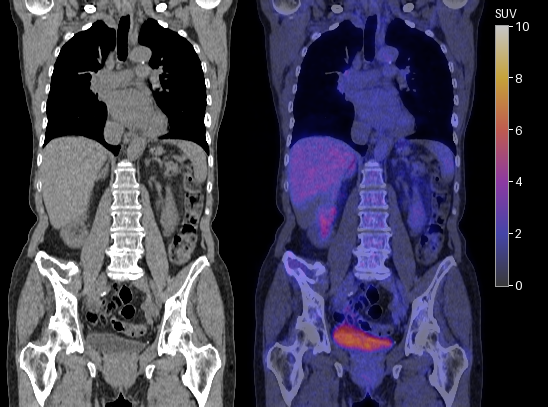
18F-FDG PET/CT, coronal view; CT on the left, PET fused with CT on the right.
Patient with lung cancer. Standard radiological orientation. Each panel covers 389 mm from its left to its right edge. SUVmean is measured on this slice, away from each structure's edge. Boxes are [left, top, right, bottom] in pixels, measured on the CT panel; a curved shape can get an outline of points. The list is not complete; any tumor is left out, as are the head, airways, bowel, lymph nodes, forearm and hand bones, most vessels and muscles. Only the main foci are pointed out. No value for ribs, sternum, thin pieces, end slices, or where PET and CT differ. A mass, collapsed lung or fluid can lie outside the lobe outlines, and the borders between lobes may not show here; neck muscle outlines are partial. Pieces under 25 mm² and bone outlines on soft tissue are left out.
The plane lies in the middle of the trunk.
Structures:
Left adrenal: [144, 159, 149, 166]
Right adrenal: [95, 163, 108, 181]
Bladder: [86, 332, 143, 350]; SUV up to 6.9 here
Left kidney: [160, 188, 177, 228]; mean SUV 2.2
Right kidney: [59, 216, 84, 248]; mean SUV 1.7
Liver: [41, 137, 108, 228]; mean SUV 2.5
Lower lobe of the left lung: [161, 84, 208, 153]; mean SUV 0.4
Lower lobe of the right lung: [43, 101, 117, 153]; mean SUV 0.6
Middle lobe of the right lung: [46, 84, 102, 110]; mean SUV 0.5
Upper lobe of the left lung: [139, 21, 204, 110]; mean SUV 0.5
Upper lobe of the right lung: [50, 23, 115, 89]; mean SUV 0.5
Pancreas: [165, 161, 177, 173]; mean SUV 1.6
Spleen: [170, 141, 206, 181]; mean SUV 1.8
Stomach with its contents: [151, 146, 162, 155]
Heart muscle: [143, 113, 166, 136]; mean SUV 1.4
Left atrium: [109, 88, 152, 128]; mean SUV 1.7
Right atrium: [106, 122, 120, 132]
Left ventricle: [146, 118, 154, 128]
Aorta: [126, 139, 144, 160] and [130, 47, 150, 61]; mean SUV 1.9
Left iliac artery: [150, 279, 160, 307]
Right iliac artery: [92, 285, 94, 290]
Left iliac vein: [133, 276, 149, 292]; mean SUV 1.5
Left external iliac vein: [149, 302, 158, 318]
Right iliac vein: [86, 272, 105, 307]; mean SUV 1.6
IVC: [103, 126, 122, 145]; mean SUV 1.2
Pulmonary artery: [98, 66, 150, 87]; mean SUV 1.6
Left gluteus medius: [195, 268, 221, 338]; mean SUV 0.8
Right gluteus medius: [16, 264, 42, 344]; mean SUV 0.8
Left gluteus minimus: [186, 287, 204, 340]; mean SUV 1.0
Right gluteus minimus: outline 45,281 54,296 54,312 44,333 32,342 31,339 39,333 45,318 45,285 43,284; mean SUV 0.8
Left iliopsoas muscle: outline 143,189 146,191 150,215 164,251 166,278 171,279 186,264 189,264 189,271 180,288 166,299 158,292 145,258 146,227 142,222 144,206 141,203 141,191; mean SUV 0.9
Right iliopsoas muscle: [65, 191, 110, 293]; mean SUV 1.0
Left iliac bone and acetabulum: outline 202,255 204,255 208,265 205,265 193,279 185,298 185,318 192,331 188,333 178,331 170,335 168,340 165,337 164,344 168,345 169,343 174,352 164,352 159,355 158,339 164,320 165,302 170,296 178,292 184,284 192,264; mean SUV 1.3
Left ischiopubic ramus: [144, 364, 153, 378]
Right iliac bone and acetabulum: [35, 251, 82, 352]; mean SUV 1.7
Right ischiopubic ramus and ischium: [88, 362, 94, 376]
Sacrum: [107, 272, 136, 278]; mean SUV 1.5
Left clavicle: [156, 4, 165, 12]
Right clavicle: [84, 6, 94, 12]
Left femur: [168, 330, 220, 406]; mean SUV 0.8
Right femur: [20, 326, 72, 406]; mean SUV 0.9
Left humerus: [195, 0, 219, 8]; mean SUV 0.4
Right humerus: [25, 0, 52, 14]; mean SUV 0.5
Right scapula: [42, 15, 45, 18]
Vertebrae (parts of six levels): [118, 161, 130, 164] and [113, 169, 138, 187] and [111, 189, 139, 207] and [111, 212, 142, 230] and [111, 233, 142, 252] and [107, 251, 140, 271]; mean SUV 2.2
Right ribs: [82, 24, 91, 29] and [65, 34, 73, 40] and [55, 49, 59, 55] and [48, 68, 52, 76] and [45, 84, 49, 93] and [42, 101, 45, 112] and [43, 118, 46, 128] and [40, 135, 44, 145] and [37, 154, 41, 164] and [37, 182, 40, 190]
Left ribs: [158, 21, 166, 27] and [178, 30, 185, 37] and [193, 45, 199, 52] and [201, 62, 205, 72] and [205, 79, 208, 87] and [206, 96, 210, 104] and [205, 114, 210, 127] and [205, 133, 209, 143] and [208, 156, 211, 166] and [207, 182, 211, 192] and [205, 210, 207, 213]
Increased uptake in or close to the bladder lies at [86, 324, 143, 350]; SUV up to 6.9 here. Increased uptake in or close to the right kidney lies at [74, 218, 80, 232]; SUV up to 4.6 here.